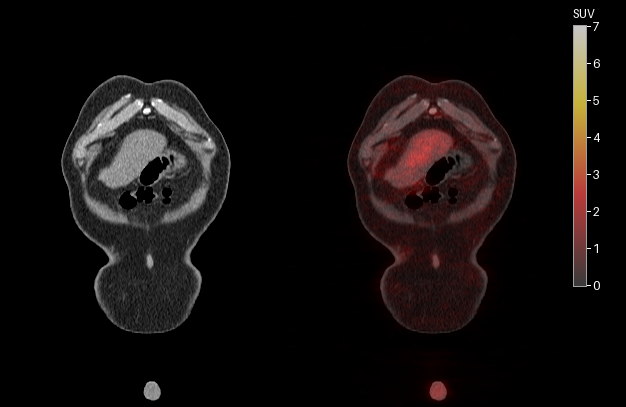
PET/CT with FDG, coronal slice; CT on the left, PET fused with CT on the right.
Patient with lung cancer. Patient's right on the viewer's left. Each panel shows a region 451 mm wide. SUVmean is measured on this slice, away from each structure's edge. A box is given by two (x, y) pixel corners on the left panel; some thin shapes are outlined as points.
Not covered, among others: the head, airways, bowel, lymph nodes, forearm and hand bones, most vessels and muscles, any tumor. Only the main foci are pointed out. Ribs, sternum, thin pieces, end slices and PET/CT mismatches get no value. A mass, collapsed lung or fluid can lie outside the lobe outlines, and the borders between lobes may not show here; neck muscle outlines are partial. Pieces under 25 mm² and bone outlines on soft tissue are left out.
The plane lies in the front part of the trunk.
On this slice:
- Liver: (97, 129)-(166, 188); SUVmean 1.6
- Stomach: (138, 148)-(186, 187); SUVmean 0.1